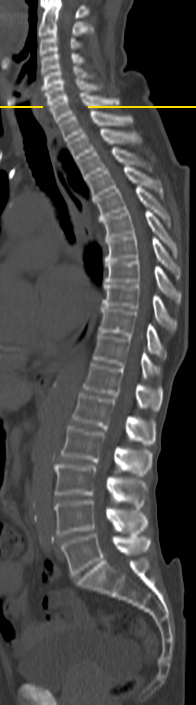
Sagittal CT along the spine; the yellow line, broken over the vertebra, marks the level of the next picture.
The line runs through the body of C7.
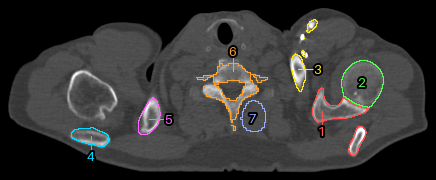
Transverse CT slice, bone window.
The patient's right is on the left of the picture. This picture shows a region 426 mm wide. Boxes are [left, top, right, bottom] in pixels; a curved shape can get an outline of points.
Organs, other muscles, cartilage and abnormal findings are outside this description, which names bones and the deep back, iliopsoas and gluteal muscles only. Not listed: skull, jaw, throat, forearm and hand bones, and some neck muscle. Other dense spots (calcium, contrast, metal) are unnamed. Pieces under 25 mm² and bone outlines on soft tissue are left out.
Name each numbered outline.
1: left scapula
2: left humerus
3: left clavicle
4: right scapula
5: right clavicle
6: C7 vertebra
7: left deep back muscles (part)
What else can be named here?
Part of T1: [191, 88, 204, 99] and [263, 89, 272, 96]
Right humerus: [67, 69, 116, 122]
Right deep back muscles (part): [193, 101, 224, 133]